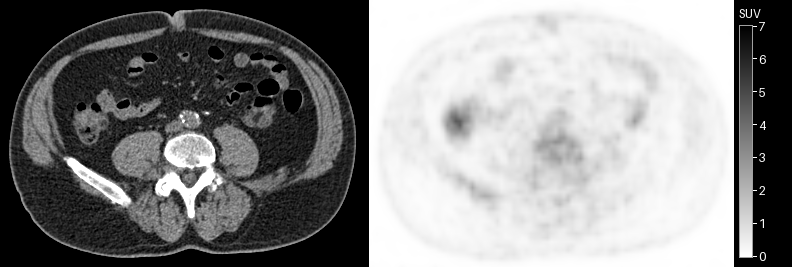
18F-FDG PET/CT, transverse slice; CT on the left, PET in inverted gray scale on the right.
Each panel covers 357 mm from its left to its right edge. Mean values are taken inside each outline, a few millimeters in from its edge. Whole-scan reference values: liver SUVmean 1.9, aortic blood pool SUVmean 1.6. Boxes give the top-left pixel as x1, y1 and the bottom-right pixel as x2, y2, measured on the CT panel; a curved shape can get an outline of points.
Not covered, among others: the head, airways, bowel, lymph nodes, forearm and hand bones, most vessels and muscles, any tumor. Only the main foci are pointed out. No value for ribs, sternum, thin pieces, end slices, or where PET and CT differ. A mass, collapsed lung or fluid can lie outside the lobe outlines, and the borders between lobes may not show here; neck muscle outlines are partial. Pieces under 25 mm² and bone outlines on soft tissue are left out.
Lower abdomen, at the iliac crests.
Structures:
Left common iliac artery: x1=190 y1=113 x2=200 y2=126
Right common iliac artery: x1=181 y1=112 x2=189 y2=121
Inferior vena cava: x1=166 y1=121 x2=180 y2=131
Left deep back muscles: x1=198 y1=187 x2=251 y2=237; SUVmean 0.7
Right deep back muscles: x1=132 y1=193 x2=185 y2=237; SUVmean 0.7
Right gluteus medius: x1=73 y1=178 x2=106 y2=200
Left psoas: x1=216 y1=125 x2=255 y2=174; SUVmean 0.9
Right psoas: x1=113 y1=132 x2=160 y2=175; SUVmean 0.7
Right ilium: outline 64,156 71,156 85,169 123,190 131,199 128,206 113,201 79,177; SUVmean 1.5
Vertebrae (parts of two levels): x1=164 y1=133 x2=214 y2=168 and outline 207,172 214,173 214,177 194,196 192,217 177,189 170,189 168,195 159,192 172,175 186,189 191,189 and x1=155 y1=176 x2=168 y2=192; SUVmean 2.1
There is increased uptake outside the named organs at x1=85 y1=117 x2=92 y2=126 (peak SUV 4.5 in this picture).